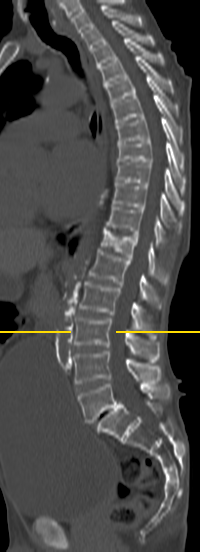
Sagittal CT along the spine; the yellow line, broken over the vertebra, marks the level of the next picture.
The line runs through the body of L3.
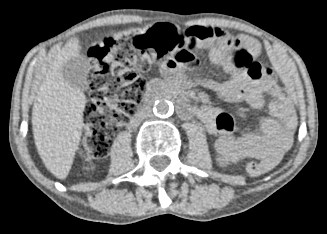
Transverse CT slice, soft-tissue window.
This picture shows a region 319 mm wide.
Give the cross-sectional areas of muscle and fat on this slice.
Skeletal muscle: 97 cm², mean density 29 HU
Subcutaneous fat: 54 cm²
Visceral fat: 69 cm²